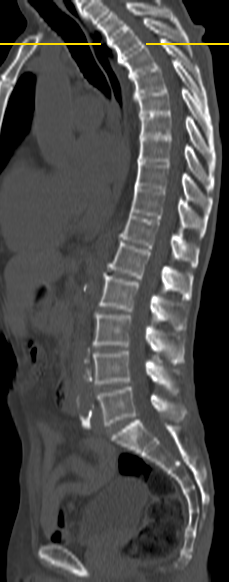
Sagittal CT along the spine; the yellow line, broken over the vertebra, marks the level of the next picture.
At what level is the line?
The slice is at T4.
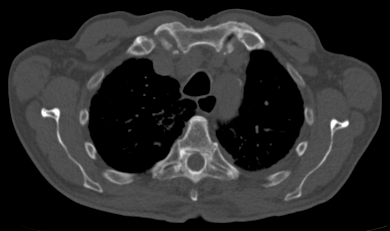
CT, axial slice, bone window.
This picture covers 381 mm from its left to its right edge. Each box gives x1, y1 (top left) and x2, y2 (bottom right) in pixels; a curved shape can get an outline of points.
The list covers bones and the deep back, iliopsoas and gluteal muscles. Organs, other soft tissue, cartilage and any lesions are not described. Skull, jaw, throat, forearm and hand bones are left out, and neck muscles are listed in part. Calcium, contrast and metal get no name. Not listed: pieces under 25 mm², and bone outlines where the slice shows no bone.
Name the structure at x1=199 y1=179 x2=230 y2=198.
Left paraspinal muscles.
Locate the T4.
At x1=179 y1=117 x2=214 y2=152 and x1=190 y1=188 x2=197 y2=200.
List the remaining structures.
Right rib 2: x1=87 y1=71 x2=103 y2=89
Right rib 1: x1=127 y1=36 x2=154 y2=55
Left rib 2: x1=287 y1=65 x2=304 y2=86
Left rib 1: x1=244 y1=24 x2=264 y2=50
Part of T5: x1=158 y1=151 x2=230 y2=181
Right rib 3: x1=79 y1=110 x2=87 y2=124
Left rib 5: x1=214 y1=150 x2=239 y2=177 and x1=262 y1=171 x2=289 y2=186
Right clavicle: x1=162 y1=40 x2=175 y2=52
Sternum: x1=162 y1=21 x2=232 y2=53
Right rib 5: x1=104 y1=170 x2=134 y2=184 and x1=151 y1=147 x2=175 y2=175
Left scapula: outline 333,118 339,121 347,120 348,125 334,133 328,155 306,178 301,194 286,199 286,195 296,189 327,151 330,142 330,121
Left clavicle: x1=223 y1=44 x2=233 y2=53
Left rib 4: x1=296 y1=142 x2=306 y2=155
Right rib 4: x1=85 y1=142 x2=95 y2=158
Left rib 3: x1=305 y1=108 x2=312 y2=124
Right scapula: outline 55,107 60,112 59,134 69,154 99,184 101,191 83,184 79,167 58,141 56,122 50,117 42,116 42,108
Right paraspinal muscles: x1=158 y1=177 x2=189 y2=196